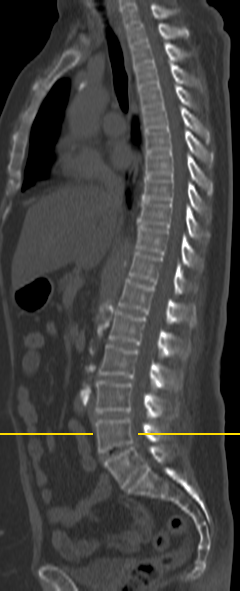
The yellow line on this side view shows where the following axial slice lies.
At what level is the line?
Level: L5.
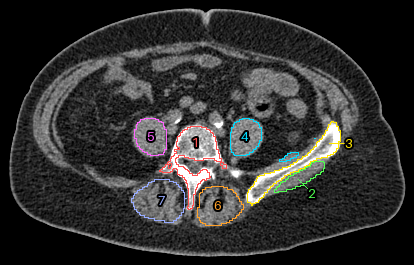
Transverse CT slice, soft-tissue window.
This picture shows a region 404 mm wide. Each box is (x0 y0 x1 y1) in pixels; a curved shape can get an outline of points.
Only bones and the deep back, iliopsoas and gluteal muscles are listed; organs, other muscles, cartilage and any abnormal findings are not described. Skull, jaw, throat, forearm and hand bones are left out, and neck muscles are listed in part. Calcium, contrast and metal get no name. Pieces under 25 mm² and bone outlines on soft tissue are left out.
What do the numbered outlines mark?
1: L5
2: left gluteus medius
3: left iliac bone
4: left iliopsoas muscle
5: right psoas muscle
6: left paraspinal muscles
7: right paraspinal muscles